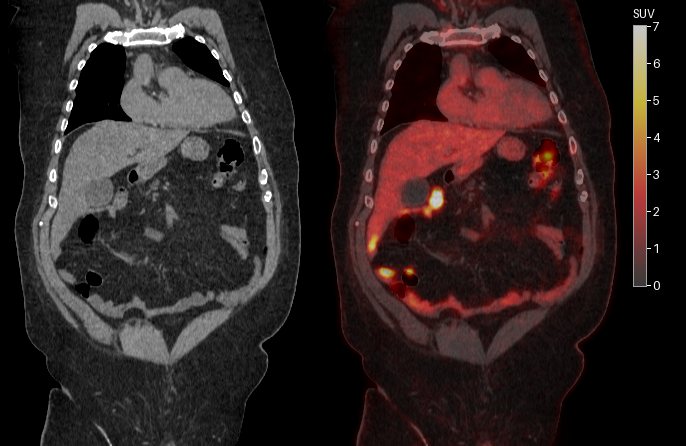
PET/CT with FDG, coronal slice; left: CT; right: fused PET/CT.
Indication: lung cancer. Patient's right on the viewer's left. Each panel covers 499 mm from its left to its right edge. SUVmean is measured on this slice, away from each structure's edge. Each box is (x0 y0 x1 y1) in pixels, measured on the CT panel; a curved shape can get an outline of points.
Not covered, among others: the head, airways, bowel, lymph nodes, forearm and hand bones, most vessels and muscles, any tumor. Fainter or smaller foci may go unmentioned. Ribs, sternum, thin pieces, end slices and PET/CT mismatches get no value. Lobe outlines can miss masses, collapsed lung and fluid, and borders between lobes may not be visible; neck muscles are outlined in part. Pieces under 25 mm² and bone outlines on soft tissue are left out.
The plane lies in the front part of the trunk.
The gallbladder is at (85 177 112 207), SUVmean 0.3. Liver outline 100,121 134,122 148,128 165,129 166,131 168,129 184,129 187,134 165,155 152,162 129,163 111,176 96,177 91,181 84,192 89,211 73,222 64,239 60,240 58,244 52,245 52,251 51,224 58,209 63,164 77,136: SUVmean 2.2 away from the focus. The right middle lobe is at (65 82 129 132), SUVmean 0.4. Left upper lobe (172 37 229 85): SUVmean 0.4. Right upper lobe (76 44 125 92): SUVmean 0.4. Pancreas: (150 178 158 190). Stomach (180 136 209 160) and (136 157 166 177): SUVmean 1.7. Myocardium, (179 79 234 125), SUVmean 1.4. Right atrium, (120 80 153 123), SUVmean 1.8. The left ventricle is at (193 86 229 118), SUVmean 1.5. The right ventricle is at (151 70 206 128), SUVmean 1.8. Aorta (134 54 152 86): SUVmean 1.5. Sternum at (127 28 167 44). Right ribs at (105 31 115 43) and (88 44 95 51) and (78 61 84 69) and (70 80 76 90) and (66 101 72 111) and (61 119 67 130) and (55 142 59 153) and (49 170 54 181) and (49 196 56 207). Left ribs at (175 24 182 36) and (195 37 203 43) and (211 51 218 58) and (223 70 230 81) and (233 93 240 104) and (242 112 249 123) and (253 136 259 153) and (262 170 265 174).
A focus of increased uptake lies at the edge of the liver, at (52 236 59 249); peak SUV 6.3 in this picture.
There is also increased uptake at (63 268 76 275), (228 152 234 158), (90 269 95 274) and (109 210 112 212) (brightest of these: peak above SUV 7, the top of the scale), outside the named organs. Uptake is also increased at (113 189 126 207) (peak above SUV 7, the top of the scale).